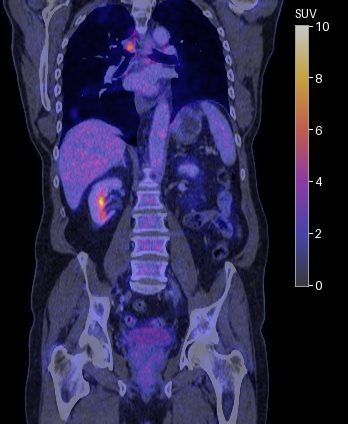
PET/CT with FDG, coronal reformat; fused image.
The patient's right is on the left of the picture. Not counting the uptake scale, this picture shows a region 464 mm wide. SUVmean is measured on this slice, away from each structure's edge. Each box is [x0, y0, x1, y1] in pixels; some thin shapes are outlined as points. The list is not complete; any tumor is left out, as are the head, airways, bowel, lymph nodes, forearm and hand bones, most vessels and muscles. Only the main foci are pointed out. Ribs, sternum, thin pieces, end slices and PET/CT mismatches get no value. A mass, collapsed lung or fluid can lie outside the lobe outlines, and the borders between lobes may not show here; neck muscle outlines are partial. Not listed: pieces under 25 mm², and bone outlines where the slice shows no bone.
The plane lies in the middle of the trunk.
| Structure | Location | Uptake |
|---|---|---|
| left adrenal | [173, 152, 183, 157] | - |
| right adrenal | [115, 158, 126, 168] | - |
| bladder | [127, 328, 170, 344] | SUV up to 3.6 here |
| left kidney | [178, 165, 198, 177] | - |
| right kidney | [87, 178, 121, 224] | mean SUV 3.5 |
| liver | [58, 120, 125, 207] | mean SUV 2.8 |
| lower lobe of the left lung | [171, 66, 228, 121] | mean SUV 0.9 |
| lower lobe of the right lung | [63, 73, 138, 145] | mean SUV 0.8 |
| middle lobe of the right lung | [84, 71, 104, 74] | - |
| upper lobe of the left lung | [153, 0, 222, 74] | mean SUV 0.7 |
| upper lobe of the right lung | [63, 6, 131, 76] | mean SUV 0.8 |
| spleen | [199, 101, 235, 166] | mean SUV 2.2 |
| stomach with its contents | [172, 107, 200, 143] | mean SUV 1.5 |
| left atrium | [128, 69, 155, 91] | mean SUV 2.4 |
| aorta | [148, 99, 169, 172] and [153, 28, 167, 44] | mean SUV 2.3 |
| left iliac vein | [169, 278, 179, 297] | - |
| portal or splenic vein | [205, 148, 214, 153] | - |
| pulmonary artery | [162, 47, 175, 55] | mean SUV 2.3 |
| left gluteus medius | [228, 276, 247, 344] | mean SUV 0.7 |
| right gluteus medius | [46, 259, 80, 350] | mean SUV 0.7 |
| left gluteus minimus | [216, 302, 233, 348] | mean SUV 0.9 |
| right gluteus minimus | outline 82,296 84,296 87,306 83,329 78,339 74,342 61,344 68,337 75,322 | mean SUV 0.9 |
| left iliopsoas muscle | outline 170,214 177,221 193,263 193,292 196,293 200,289 210,287 216,276 222,276 224,280 221,292 204,307 196,307 195,309 190,307 189,296 173,271 170,247 171,231 168,226 | mean SUV 0.7 |
| right psoas muscle | [104, 208, 130, 277] | mean SUV 0.8 |
| right iliopsoas muscle | [88, 265, 108, 294] | mean SUV 0.7 |
| left iliac bone and acetabulum | outline 225,261 234,266 234,271 214,323 217,342 213,344 204,342 194,346 188,353 191,367 186,365 180,369 179,360 190,325 190,313 192,310 204,308 211,304 223,294 225,290 | mean SUV 1.4 |
| left ischiopubic ramus | [164, 381, 171, 397] | - |
| right iliac bone and acetabulum | [77, 251, 111, 370] | mean SUV 1.3 |
| right ischiopubic ramus and ischium | [118, 381, 125, 395] | - |
| sacrum | [129, 281, 163, 294] | mean SUV 1.4 |
| left femur | [187, 341, 245, 423] | mean SUV 0.9 |
| right femur | [48, 341, 99, 421] | mean SUV 1.0 |
| left humerus | [230, 0, 258, 10] | mean SUV 0.7 |
| left scapula | [229, 2, 241, 14] | - |
| right scapula | outline 46,0 68,0 66,5 62,5 53,11 47,24 45,91 49,103 48,110 42,104 39,78 40,56 45,40 42,9 47,3 | mean SUV 0.8 |
| vertebrae (parts of 8 levels) | [131, 0, 150, 14] and [133, 15, 148, 29] and [138, 28, 144, 33] and [139, 169, 157, 185] and [134, 191, 163, 209] and [132, 214, 166, 232] and [131, 236, 168, 256] and [131, 261, 166, 280] | mean SUV 2.3 |
| right ribs | [120, 0, 131, 3] and [75, 15, 84, 25] and [62, 39, 67, 48] and [57, 54, 62, 65] and [56, 69, 60, 80] and [54, 84, 60, 95] and [56, 101, 61, 112] and [56, 122, 60, 132] and [53, 146, 57, 158] and [53, 176, 57, 187] and [60, 208, 64, 215] | - |
| left ribs | [152, 0, 154, 3] and [203, 11, 211, 18] and [217, 28, 222, 35] and [223, 41, 228, 50] and [225, 56, 230, 65] and [227, 69, 233, 80] and [228, 86, 233, 98] and [229, 107, 235, 119] and [235, 135, 240, 145] and [241, 169, 243, 179] | - |
On PET there is increased uptake at [96, 191, 105, 220], in or next to the right kidney (SUV up to 9.0 here).
There is a focus of increased uptake in the chest, near the midline (SUV up to 7.6 here), at [125, 41, 133, 50].